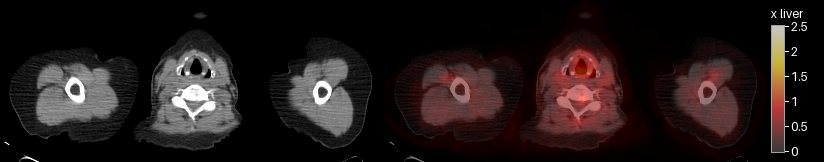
18F-FDG PET/CT, axial slice; CT on the left, PET fused with CT on the right.
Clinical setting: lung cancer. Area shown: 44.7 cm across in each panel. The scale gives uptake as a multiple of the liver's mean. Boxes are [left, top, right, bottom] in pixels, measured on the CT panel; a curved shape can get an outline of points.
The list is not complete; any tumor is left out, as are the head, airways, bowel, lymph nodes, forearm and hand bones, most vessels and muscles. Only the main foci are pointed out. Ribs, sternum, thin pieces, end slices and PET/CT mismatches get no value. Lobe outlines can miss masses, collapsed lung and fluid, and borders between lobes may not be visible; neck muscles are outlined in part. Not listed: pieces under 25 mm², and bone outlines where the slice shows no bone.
Lower neck.
Structures:
Left paraspinal muscles (part): [198, 115, 213, 127]
Right paraspinal muscles (part): [168, 112, 183, 125]
Left humerus: [314, 80, 330, 103]; about 0.3 x liver
Right humerus: [65, 77, 83, 101]; about 0.3 x liver
Cervical vertebra: [172, 85, 215, 121]; about 0.7 x liver